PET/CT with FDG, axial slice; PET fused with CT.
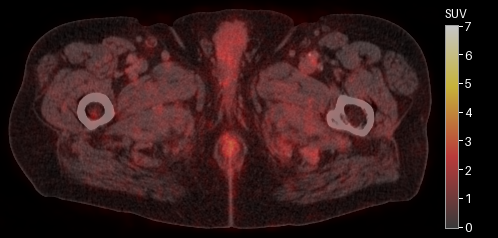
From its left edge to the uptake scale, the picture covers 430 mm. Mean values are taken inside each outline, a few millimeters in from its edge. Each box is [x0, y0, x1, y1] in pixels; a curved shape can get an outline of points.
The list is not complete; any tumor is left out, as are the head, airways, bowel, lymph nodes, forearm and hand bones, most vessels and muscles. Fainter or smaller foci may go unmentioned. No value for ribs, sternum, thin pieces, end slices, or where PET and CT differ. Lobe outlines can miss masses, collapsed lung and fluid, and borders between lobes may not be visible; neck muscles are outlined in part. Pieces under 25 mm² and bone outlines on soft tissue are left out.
Level of the upper thighs, below the pelvic bones.
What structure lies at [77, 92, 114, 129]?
Right femur, SUVmean 0.8.
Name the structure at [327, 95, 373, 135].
Left femur, SUVmean 0.7.
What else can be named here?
Left gluteus maximus: [280, 152, 393, 202]; SUVmean 0.6
Right gluteus maximus: [63, 146, 179, 199]; SUVmean 0.6